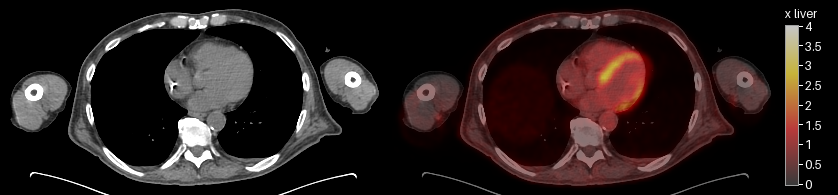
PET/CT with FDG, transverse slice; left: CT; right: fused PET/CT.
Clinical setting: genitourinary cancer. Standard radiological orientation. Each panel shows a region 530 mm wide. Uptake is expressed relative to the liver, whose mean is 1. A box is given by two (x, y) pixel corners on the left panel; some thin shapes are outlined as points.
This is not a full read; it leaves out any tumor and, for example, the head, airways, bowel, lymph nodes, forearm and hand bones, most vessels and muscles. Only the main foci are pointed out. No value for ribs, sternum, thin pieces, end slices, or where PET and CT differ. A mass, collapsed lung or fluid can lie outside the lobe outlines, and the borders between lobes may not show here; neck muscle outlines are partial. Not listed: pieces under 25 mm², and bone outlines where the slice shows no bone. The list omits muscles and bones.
The slice passes through the chest.
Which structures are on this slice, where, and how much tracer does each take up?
Lower lobe of the left lung, (218, 78)-(301, 159), about 0.2 x liver. Lower lobe of the right lung (92, 84)-(185, 166): about 0.3 x liver. The middle lobe of the right lung is at (92, 30)-(198, 98), about 0.2 x liver. The upper lobe of the left lung is at (206, 25)-(300, 98), about 0.2 x liver. Heart muscle, outline (234, 48) (244, 49) (253, 55) (256, 78) (252, 91) (242, 101) (230, 103) (229, 100) (239, 95) (248, 82) (247, 59) (242, 54) (236, 54) (219, 72) (213, 74) (206, 74) (206, 72) (225, 53), about 1.9 x liver. Left atrium (189, 87)-(226, 109): about 1.0 x liver. The right atrium is at (162, 59)-(194, 99), about 0.7 x liver. Left ventricle, (203, 55)-(248, 101), about 1.2 x liver. Right ventricle (187, 40)-(235, 73): about 0.9 x liver. The aorta is at (207, 111)-(224, 130), about 1.0 x liver.